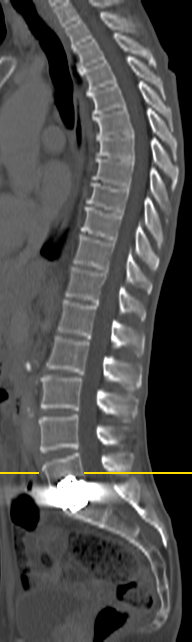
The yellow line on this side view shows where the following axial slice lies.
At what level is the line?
The slice is at L5.
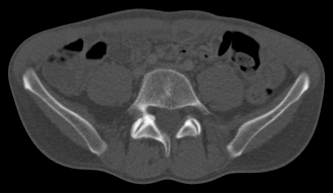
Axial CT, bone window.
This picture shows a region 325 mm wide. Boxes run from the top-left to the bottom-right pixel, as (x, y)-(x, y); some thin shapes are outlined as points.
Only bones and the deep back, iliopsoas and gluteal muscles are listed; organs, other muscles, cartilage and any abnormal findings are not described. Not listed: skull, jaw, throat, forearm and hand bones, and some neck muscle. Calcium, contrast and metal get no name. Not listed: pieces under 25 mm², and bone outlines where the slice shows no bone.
[{"structure": "L5", "location": "outline (155, 69) (171, 69) (182, 74) (209, 112) (204, 113) (196, 105) (179, 108) (146, 106) (145, 113) (153, 115) (157, 130) (168, 137) (168, 156) (164, 154) (166, 148) (160, 140) (135, 137) (146, 115) (140, 110) (129, 111) (140, 93) (144, 75) and (177, 120)-(196, 137)"}, {"structure": "left iliac bone", "location": "outline (303, 71) (310, 77) (310, 83) (299, 99) (258, 131) (239, 156) (230, 157) (226, 146) (234, 139) (241, 124) (271, 111)"}, {"structure": "right iliac bone", "location": "outline (27, 68) (36, 72) (53, 98) (96, 129) (106, 144) (102, 154) (98, 156) (90, 151) (84, 138) (62, 116) (24, 88) (23, 74)"}, {"structure": "left paraspinal muscles", "location": "(175, 138)-(223, 176)"}, {"structure": "right paraspinal muscles", "location": "(110, 134)-(163, 174)"}, {"structure": "left gluteus medius", "location": "outline (292, 104) (297, 104) (293, 120) (268, 142) (252, 148) (252, 140)"}, {"structure": "right gluteus medius", "location": "outline (38, 100) (63, 118) (79, 134) (82, 145) (73, 143) (41, 111)"}, {"structure": "left psoas muscle", "location": "(200, 70)-(243, 106)"}, {"structure": "left iliacus muscle", "location": "(246, 109)-(263, 116)"}, {"structure": "right psoas muscle", "location": "(87, 67)-(131, 105)"}, {"structure": "right iliacus muscle", "location": "(68, 103)-(86, 114)"}]